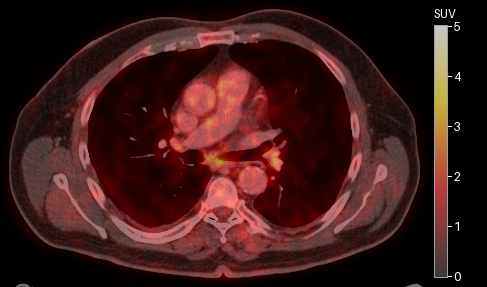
FDG PET/CT, axial slice; fused image.
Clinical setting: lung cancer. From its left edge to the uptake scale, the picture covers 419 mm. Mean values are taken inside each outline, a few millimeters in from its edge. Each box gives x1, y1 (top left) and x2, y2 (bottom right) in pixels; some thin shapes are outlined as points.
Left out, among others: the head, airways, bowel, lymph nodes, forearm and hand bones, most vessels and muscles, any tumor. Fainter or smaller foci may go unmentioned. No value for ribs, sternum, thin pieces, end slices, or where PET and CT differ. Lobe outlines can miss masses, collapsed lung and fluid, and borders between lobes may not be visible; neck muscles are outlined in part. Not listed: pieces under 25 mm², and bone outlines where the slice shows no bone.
The slice passes through the chest.
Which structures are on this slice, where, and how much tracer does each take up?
Lower lobe of the left lung x1=254 y1=163 x2=342 y2=228: mean SUV 0.7. Lower lobe of the right lung x1=106 y1=164 x2=210 y2=228: mean SUV 0.7. Upper lobe of the left lung, x1=229 y1=41 x2=350 y2=176, mean SUV 0.5. Upper lobe of the right lung x1=88 y1=47 x2=218 y2=189: mean SUV 0.5. Aorta, x1=185 y1=83 x2=215 y2=113 and x1=239 y1=166 x2=267 y2=194, mean SUV 1.6. The pulmonary artery is at x1=183 y1=70 x2=248 y2=146 and x1=274 y1=158 x2=281 y2=166, mean SUV 1.7. Left paraspinal muscles x1=228 y1=227 x2=264 y2=251: mean SUV 1.3. Right paraspinal muscles, x1=179 y1=226 x2=218 y2=250, mean SUV 1.0. Left scapula: outline 379,165 386,168 385,177 374,185 374,189 367,196 364,205 353,218 338,231 335,231 339,224 350,218 359,209 364,195 372,188. Right scapula: outline 58,174 65,176 68,190 77,205 92,222 104,230 105,236 102,236 83,217 67,192 56,184 54,177. The sternum is at x1=198 y1=30 x2=234 y2=46. Vertebrae (parts of three levels): x1=206 y1=178 x2=238 y2=208 and x1=228 y1=212 x2=239 y2=220 and x1=206 y1=214 x2=216 y2=219 and x1=205 y1=217 x2=241 y2=233 and x1=220 y1=237 x2=225 y2=242. Right ribs at x1=143 y1=46 x2=153 y2=54 and x1=123 y1=55 x2=138 y2=66 and x1=82 y1=97 x2=93 y2=125 and x1=80 y1=144 x2=88 y2=168 and x1=88 y1=180 x2=104 y2=208 and outline 203,203 206,205 203,216 184,234 164,242 134,239 114,222 116,218 136,231 161,234 193,217. The left ribs are at x1=320 y1=53 x2=344 y2=83 and x1=351 y1=114 x2=358 y2=137 and x1=348 y1=154 x2=359 y2=180 and outline 345,194 347,194 347,197 336,216 321,230 305,237 319,230 323,222 322,218 and outline 241,201 249,211 270,227 272,234 257,232 250,225 239,212.